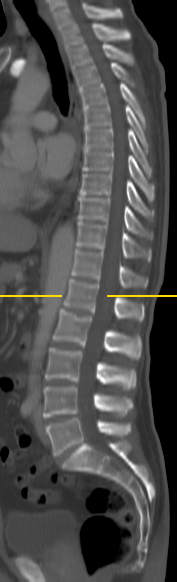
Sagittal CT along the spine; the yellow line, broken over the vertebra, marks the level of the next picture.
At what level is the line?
The line crosses the L1 vertebral body.
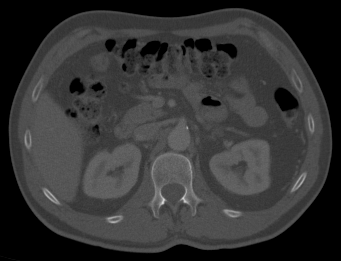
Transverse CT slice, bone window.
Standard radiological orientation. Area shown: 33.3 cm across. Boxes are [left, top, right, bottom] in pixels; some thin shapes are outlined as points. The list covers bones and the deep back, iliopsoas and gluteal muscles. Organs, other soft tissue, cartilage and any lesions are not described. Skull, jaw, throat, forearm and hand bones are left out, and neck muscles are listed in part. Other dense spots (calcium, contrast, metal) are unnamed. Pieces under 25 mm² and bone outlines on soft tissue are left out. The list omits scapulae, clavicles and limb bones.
[{"structure": "L1 vertebra", "location": "[150, 153, 200, 217]"}, {"structure": "left 9th rib", "location": "[292, 71, 302, 91]"}, {"structure": "left 10th rib", "location": "[309, 116, 314, 132]"}, {"structure": "left 11th rib", "location": "[290, 173, 305, 192]"}, {"structure": "left 12th rib", "location": "[222, 209, 240, 217]"}, {"structure": "right 9th rib", "location": "[32, 79, 41, 101]"}, {"structure": "right 10th rib", "location": "[24, 131, 31, 149]"}, {"structure": "right 11th rib", "location": "[44, 189, 60, 205]"}, {"structure": "right 12th rib", "location": "[107, 215, 122, 222]"}, {"structure": "left deep back muscles", "location": "[181, 206, 263, 235]"}, {"structure": "right deep back muscles", "location": "[101, 212, 171, 239]"}, {"structure": "right psoas", "location": "[141, 178, 149, 195]"}]